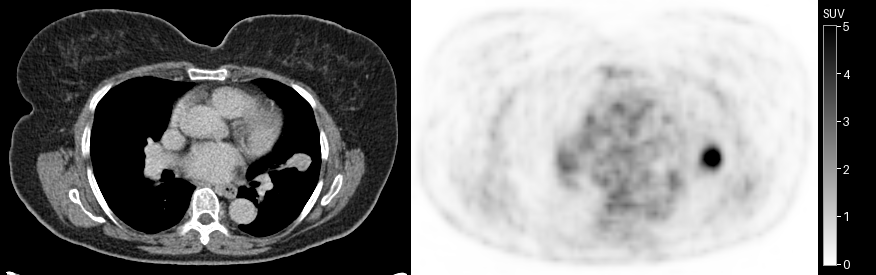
PET/CT with FDG, axial slice; left: CT; right: PET, darker meaning more uptake.
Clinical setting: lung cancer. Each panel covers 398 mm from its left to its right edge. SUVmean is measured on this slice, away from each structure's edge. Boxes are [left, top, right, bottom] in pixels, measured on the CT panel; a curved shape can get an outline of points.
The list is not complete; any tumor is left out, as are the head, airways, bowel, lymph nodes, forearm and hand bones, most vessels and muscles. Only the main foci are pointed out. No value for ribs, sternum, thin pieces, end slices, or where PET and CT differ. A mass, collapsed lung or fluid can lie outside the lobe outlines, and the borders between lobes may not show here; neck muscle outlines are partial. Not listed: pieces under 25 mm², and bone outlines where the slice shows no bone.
Chest.
Structures:
- Left lower lobe: [239, 168, 319, 236]; SUVmean 0.7
- Right lower lobe: [103, 179, 193, 232]; SUVmean 0.6
- Right middle lobe: [145, 119, 167, 139]
- Left upper lobe: [248, 79, 321, 178]; SUVmean 0.7
- Right upper lobe: [91, 77, 193, 195]; SUVmean 0.4
- Myocardium: [237, 110, 279, 150]; SUVmean 1.3
- Left atrium: [186, 142, 241, 179]; SUVmean 2.0
- Right atrium: [172, 99, 187, 121]
- Right ventricle: [211, 88, 258, 116]; SUVmean 1.6
- Aorta: [180, 105, 222, 136] and [229, 197, 256, 224]; SUVmean 1.9
- Pulmonary artery: [151, 154, 171, 170] and [265, 182, 271, 189]
- Left deep back muscles: [209, 233, 244, 250]; SUVmean 1.1
- Right deep back muscles: [168, 231, 199, 249]; SUVmean 1.0
- Left scapula: [322, 175, 341, 204]
- Right scapula: [69, 189, 103, 221]
- Sternum: [188, 68, 224, 79]
- Vertebrae (parts of two levels): [178, 188, 229, 235] and [201, 236, 208, 243]; SUVmean 2.4
- Right ribs: [89, 87, 110, 109] and [82, 128, 90, 155] and [88, 171, 117, 224]
- Left ribs: [292, 85, 315, 107] and [320, 133, 327, 159] and [299, 182, 321, 221]
Focal uptake in the left lung field, in or next to the left upper lobe, at [291, 147, 309, 167]: peak above SUV 5, the top of the scale.